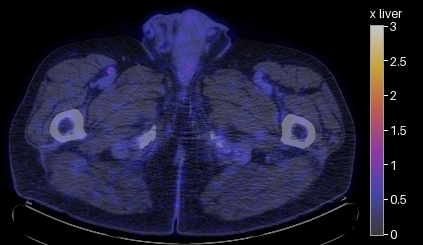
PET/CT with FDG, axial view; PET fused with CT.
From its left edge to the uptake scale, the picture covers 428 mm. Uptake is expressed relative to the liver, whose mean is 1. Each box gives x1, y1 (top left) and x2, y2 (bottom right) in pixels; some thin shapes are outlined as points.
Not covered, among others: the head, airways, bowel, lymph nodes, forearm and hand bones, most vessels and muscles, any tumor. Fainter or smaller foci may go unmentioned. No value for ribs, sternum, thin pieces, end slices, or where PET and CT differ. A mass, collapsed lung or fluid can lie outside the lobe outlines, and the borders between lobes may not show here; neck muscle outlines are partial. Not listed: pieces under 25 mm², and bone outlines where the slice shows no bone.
Pelvic level.
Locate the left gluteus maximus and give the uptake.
At x1=204 y1=158 x2=315 y2=217; mean uptake 0.2 times the liver's.
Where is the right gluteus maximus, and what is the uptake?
At x1=48 y1=154 x2=148 y2=212; mean uptake 0.3 times the liver's.
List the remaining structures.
Right femur: x1=50 y1=109 x2=86 y2=142; mean uptake 0.3 times the liver's
Left ischium: x1=210 y1=133 x2=217 y2=139
Left femur: x1=280 y1=114 x2=315 y2=148; mean uptake 0.3 times the liver's
Right ischium: x1=139 y1=126 x2=155 y2=148